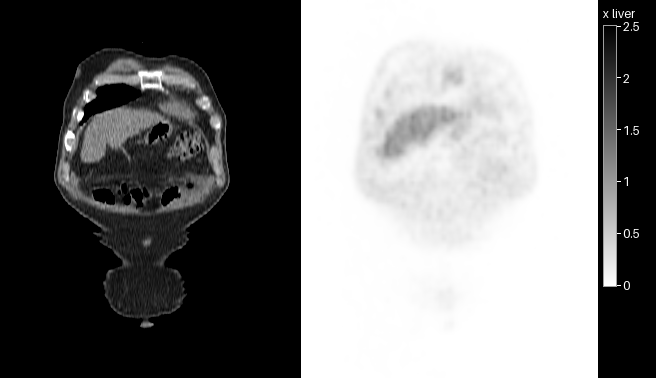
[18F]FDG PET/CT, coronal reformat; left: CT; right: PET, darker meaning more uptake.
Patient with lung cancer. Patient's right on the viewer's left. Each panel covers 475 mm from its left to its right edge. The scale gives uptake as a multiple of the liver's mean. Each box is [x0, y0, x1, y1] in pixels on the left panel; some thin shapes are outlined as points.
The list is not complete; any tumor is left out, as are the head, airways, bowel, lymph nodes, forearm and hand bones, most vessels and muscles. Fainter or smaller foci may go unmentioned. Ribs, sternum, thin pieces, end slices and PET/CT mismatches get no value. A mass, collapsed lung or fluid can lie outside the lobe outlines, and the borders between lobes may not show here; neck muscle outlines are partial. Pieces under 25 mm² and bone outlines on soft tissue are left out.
The plane lies in the front part of the trunk.
Liver, [81, 109, 167, 161], here 0.9 times the whole liver's mean. The right middle lobe is at [83, 84, 137, 121], mean uptake 0.2 times the liver's. Stomach, [144, 122, 172, 146], mean uptake 0.5 times the liver's. Right ventricle: [165, 103, 191, 118]. Sternum at [139, 72, 161, 90].